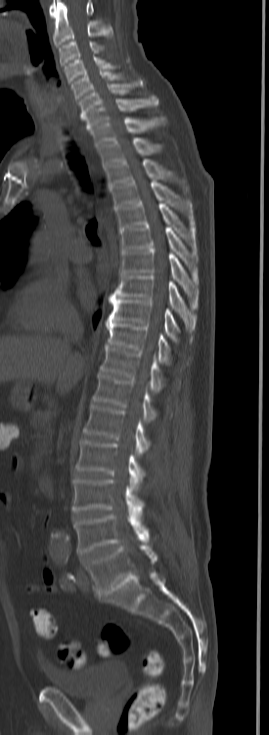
CT, curved sagittal reformat along the spine, bone window.
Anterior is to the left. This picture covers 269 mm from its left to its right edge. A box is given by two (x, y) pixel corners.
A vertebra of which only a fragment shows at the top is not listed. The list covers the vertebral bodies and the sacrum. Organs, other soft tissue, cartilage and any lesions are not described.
C1 at (50, 3)-(56, 17) (anterior arch). C2 at (53, 3)-(74, 47) (body and dens). C3: (60, 43)-(78, 62). C4 at (66, 61)-(83, 78). C5: (72, 79)-(90, 95). C6 at (81, 95)-(98, 110). C7 at (84, 108)-(106, 125). T1: (93, 125)-(113, 142). T2 at (99, 144)-(122, 164). T3: (107, 163)-(130, 182). T4: (112, 184)-(139, 206). The T5 vertebra is at (117, 206)-(145, 227). T6: (121, 228)-(152, 248). T7 at (121, 252)-(153, 272). T8 at (117, 276)-(153, 297). The T9 vertebra is at (112, 300)-(151, 323). T10: (110, 324)-(147, 349). The T11 vertebra is at (104, 348)-(139, 374). T12 at (96, 375)-(131, 404). L1: (85, 406)-(122, 436). L2 at (77, 441)-(116, 471). L3: (73, 480)-(111, 509). L4 at (75, 516)-(116, 551). The L5 vertebra is at (89, 550)-(131, 590). Sacrum and coccyx: (109, 570)-(206, 722).